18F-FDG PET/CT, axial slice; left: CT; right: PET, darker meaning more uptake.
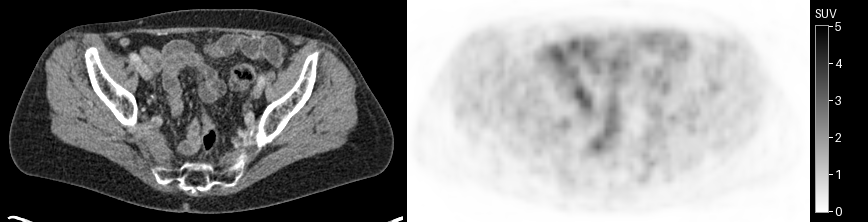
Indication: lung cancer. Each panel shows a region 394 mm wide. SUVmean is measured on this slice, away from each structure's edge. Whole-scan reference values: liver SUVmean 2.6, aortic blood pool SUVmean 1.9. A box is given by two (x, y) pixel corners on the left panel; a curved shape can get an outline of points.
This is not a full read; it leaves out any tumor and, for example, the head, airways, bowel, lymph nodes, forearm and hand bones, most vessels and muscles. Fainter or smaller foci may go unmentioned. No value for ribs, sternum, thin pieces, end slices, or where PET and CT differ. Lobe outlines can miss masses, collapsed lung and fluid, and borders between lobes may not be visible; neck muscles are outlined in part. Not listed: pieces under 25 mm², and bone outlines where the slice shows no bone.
Pelvis.
| Structure | Location | Uptake |
|---|---|---|
| left external iliac artery | (257, 73)-(264, 85) | - |
| right external iliac artery | (128, 52)-(139, 62) | - |
| left external iliac vein | (251, 84)-(263, 97) | - |
| right external iliac vein | (137, 63)-(152, 79) | - |
| left gluteus maximus | outline (321, 135) (340, 135) (343, 142) (335, 148) (291, 160) (249, 185) (240, 182) (247, 170) (282, 147) | SUVmean 0.7 |
| right gluteus maximus | outline (54, 113) (86, 124) (132, 147) (149, 164) (155, 182) (144, 182) (121, 163) (62, 139) (51, 125) | SUVmean 0.6 |
| left gluteus medius | (280, 66)-(353, 140) | SUVmean 0.8 |
| right gluteus medius | outline (59, 50) (66, 53) (70, 85) (83, 101) (115, 124) (118, 132) (81, 117) (62, 114) (51, 105) (48, 64) | SUVmean 0.9 |
| left gluteus minimus | outline (324, 58) (330, 58) (336, 64) (326, 94) (303, 116) (291, 122) (291, 117) (313, 92) (317, 66) | SUVmean 0.8 |
| right gluteus minimus | outline (70, 47) (81, 53) (87, 80) (110, 114) (93, 105) (74, 83) | SUVmean 0.9 |
| left iliopsoas | outline (307, 44) (313, 47) (313, 51) (304, 60) (292, 85) (275, 99) (268, 97) (265, 91) (267, 73) (283, 69) (294, 53) | SUVmean 0.8 |
| right iliopsoas | outline (90, 37) (98, 38) (135, 69) (132, 88) (120, 85) (105, 69) (99, 53) (87, 42) | SUVmean 0.9 |
| left ilium | outline (314, 52) (315, 77) (309, 97) (286, 125) (259, 148) (256, 133) (265, 109) (296, 83) (305, 60) | SUVmean 1.1 |
| right ilium | (85, 47)-(136, 126) | SUVmean 1.1 |
| sacrum | (153, 155)-(246, 193) | SUVmean 0.7 |